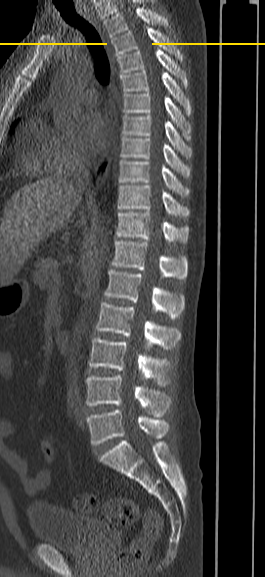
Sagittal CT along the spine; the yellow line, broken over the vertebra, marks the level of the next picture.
Level: T3.
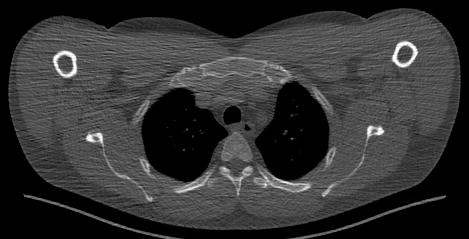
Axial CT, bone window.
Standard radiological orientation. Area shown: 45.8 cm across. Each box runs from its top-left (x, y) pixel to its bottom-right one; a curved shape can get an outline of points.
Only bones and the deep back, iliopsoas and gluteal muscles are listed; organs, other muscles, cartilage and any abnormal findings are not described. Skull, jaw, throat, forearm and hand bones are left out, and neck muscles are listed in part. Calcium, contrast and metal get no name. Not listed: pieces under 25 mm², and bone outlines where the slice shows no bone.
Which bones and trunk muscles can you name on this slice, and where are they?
T3 vertebra: (220, 133) to (252, 162) and (227, 173) to (249, 194). Part of T4 at (253, 176) to (266, 186) and (242, 166) to (252, 174) and (220, 166) to (229, 172) and (208, 178) to (216, 185). Left 1st rib at (277, 66) to (290, 82). Left 2nd rib: (313, 87) to (330, 109). Left 3rd rib: (327, 147) to (335, 166). Left 4th rib: outline (258, 167) (283, 181) (312, 183) (312, 185) (310, 188) (296, 192) (271, 186) (261, 175). Right 1st rib: (170, 67) to (187, 85). Right 2nd rib: (134, 99) to (149, 122). The right 3rd rib is at (139, 156) to (153, 177). The right 4th rib is at (173, 169) to (213, 193). Sternum: (200, 56) to (265, 79). Left humerus at (391, 40) to (417, 68). The right humerus is at (52, 49) to (77, 78). Left scapula at outline (370, 124) (372, 124) (373, 125) (380, 125) (383, 129) (383, 133) (379, 136) (372, 136) (368, 140) (367, 144) (365, 147) (365, 149) (364, 150) (364, 157) (363, 158) (363, 160) (361, 164) (354, 171) (354, 172) (352, 174) (348, 176) (347, 177) (348, 178) (344, 179) (342, 181) (338, 181) (337, 182) (338, 184) (337, 184) (326, 195) (322, 195) (322, 192) (327, 187) (327, 186) (328, 186) (331, 183) (333, 183) (336, 181) (340, 181) (342, 179) (346, 178) (347, 176) (358, 165) (364, 152) (364, 149) (365, 148) (365, 143) (366, 142) (366, 132) (367, 131) (367, 127). The right scapula is at outline (91, 131) (99, 131) (102, 134) (104, 152) (111, 166) (117, 172) (127, 176) (141, 186) (152, 198) (151, 200) (148, 200) (145, 197) (136, 184) (119, 177) (112, 171) (103, 154) (102, 147) (98, 143) (91, 143) (86, 140) (87, 133). The left deep back muscles are at (242, 181) to (269, 205). Right deep back muscles at (203, 180) to (233, 205).